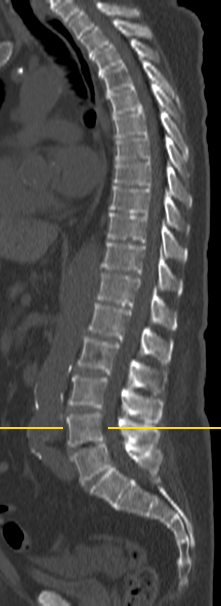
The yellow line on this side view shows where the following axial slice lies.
Level: L4.
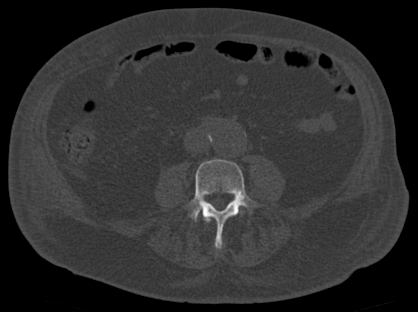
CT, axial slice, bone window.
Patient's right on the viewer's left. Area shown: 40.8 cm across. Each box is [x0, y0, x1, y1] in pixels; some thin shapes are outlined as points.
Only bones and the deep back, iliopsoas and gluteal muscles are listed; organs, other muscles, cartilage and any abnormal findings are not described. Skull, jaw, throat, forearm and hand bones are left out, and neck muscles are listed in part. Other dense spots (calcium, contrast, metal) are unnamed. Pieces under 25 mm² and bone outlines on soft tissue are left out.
L4 vertebra at outline 210,160 235,163 243,177 244,193 258,205 245,207 241,204 235,215 224,220 220,248 215,245 216,220 202,215 198,204 194,211 187,207 195,198 196,171 201,163. Part of L5 at [190, 209, 198, 219]. Left deep back muscles at [227, 216, 289, 265]. Right deep back muscles at [150, 219, 214, 267]. The left psoas is at [248, 155, 281, 201]. Right psoas: [158, 165, 187, 207].